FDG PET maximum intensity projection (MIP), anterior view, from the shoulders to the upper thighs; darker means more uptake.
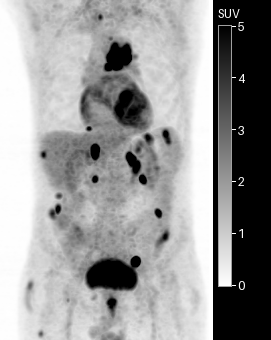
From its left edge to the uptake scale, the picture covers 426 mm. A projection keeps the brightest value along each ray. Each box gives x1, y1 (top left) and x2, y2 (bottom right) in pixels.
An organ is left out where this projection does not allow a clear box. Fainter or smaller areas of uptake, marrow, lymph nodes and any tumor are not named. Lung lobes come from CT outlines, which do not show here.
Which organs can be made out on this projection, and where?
| Structure | Location | Uptake |
|---|---|---|
| heart | x1=78 y1=74 x2=155 y2=132 | peak over SUV 5, where the scale ends |
| spleen | x1=142 y1=126 x2=182 y2=169 | projected value about SUV 1.8 |
| liver | x1=39 y1=129 x2=130 y2=198 | projected value about SUV 2.3 |
| left kidney | x1=128 y1=137 x2=163 y2=195 | peak over SUV 5, where the scale ends |
| right kidney | x1=55 y1=143 x2=99 y2=196 | peak over SUV 5, where the scale ends |
| left adrenal gland | x1=126 y1=144 x2=139 y2=168 | over SUV 5, where the scale ends |
| urinary bladder | x1=83 y1=255 x2=140 y2=294 | peak over SUV 5, where the scale ends |
Increased uptake in the chest, near the midline covers x1=103 y1=41 x2=135 y2=72 (peak over SUV 5, where the scale ends). Focal uptake over the pancreas, at x1=131 y1=160 x2=140 y2=174: peak over SUV 5, where the scale ends. There is a focus of increased uptake over the left gluteus medius (peak over SUV 5, where the scale ends), at x1=153 y1=209 x2=161 y2=217. A focus of increased uptake lies over the right iliopsoas, at x1=91 y1=174 x2=97 y2=183; peak over SUV 5, where the scale ends. There is a focus of increased uptake over the spleen (peak over SUV 5, where the scale ends), at x1=163 y1=130 x2=169 y2=143. A focus of increased uptake lies in the chest, right of the midline, at x1=85 y1=125 x2=92 y2=131; peak over SUV 5, where the scale ends.
Further areas of uptake project over the abdomen or pelvis at x1=106 y1=297 x2=116 y2=310, x1=54 y1=204 x2=60 y2=213, x1=161 y1=233 x2=167 y2=240 and x1=97 y1=270 x2=104 y2=279; brightest of these: peak over SUV 5, where the scale ends.